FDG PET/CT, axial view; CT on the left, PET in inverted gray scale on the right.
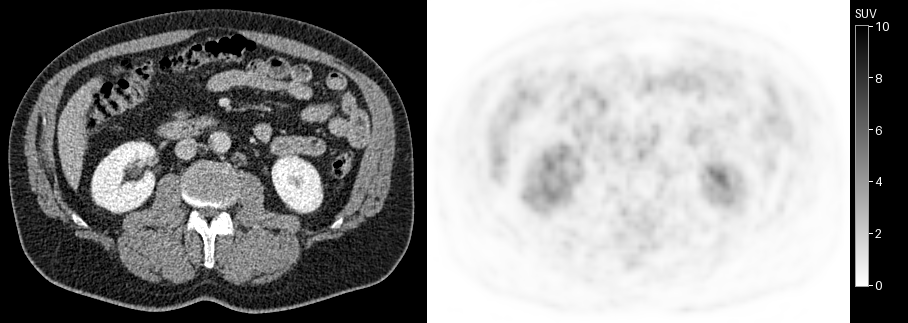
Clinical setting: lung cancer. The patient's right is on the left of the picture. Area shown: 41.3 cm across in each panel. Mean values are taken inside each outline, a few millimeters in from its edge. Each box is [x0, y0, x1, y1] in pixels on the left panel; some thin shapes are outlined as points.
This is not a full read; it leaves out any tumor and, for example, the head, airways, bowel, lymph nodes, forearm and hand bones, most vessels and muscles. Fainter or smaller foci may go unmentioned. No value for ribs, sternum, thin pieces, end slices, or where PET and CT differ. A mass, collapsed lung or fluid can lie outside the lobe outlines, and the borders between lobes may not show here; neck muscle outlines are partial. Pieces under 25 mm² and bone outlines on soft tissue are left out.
The slice passes through the abdomen.
| Structure | Location | Uptake |
|---|---|---|
| left kidney | [272, 156, 322, 212] | SUVmean 2.8 |
| right kidney | [92, 141, 155, 212] | SUVmean 2.9 |
| liver | [58, 78, 100, 188] | - |
| aorta | [209, 132, 231, 152] | SUVmean 2.0 |
| inferior vena cava | [175, 138, 197, 158] | SUVmean 1.6 |
| left deep back muscles | [218, 229, 294, 280] | SUVmean 0.6 |
| right deep back muscles | [122, 230, 200, 280] | SUVmean 0.7 |
| left psoas | [241, 173, 263, 217] | SUVmean 0.8 |
| right psoas | [153, 175, 178, 218] | SUVmean 0.7 |
| vertebrae (parts of two levels) | [184, 196, 195, 203] and [187, 212, 197, 229] and [221, 212, 232, 234] and [195, 218, 225, 266] | SUVmean 1.3 |
| right rib | [72, 213, 86, 226] | - |
| left rib | [332, 219, 342, 226] | - |
Increased uptake in or close to the left kidney lies at [283, 169, 299, 186]; peak SUV 5.5 in this picture. Increased uptake in or close to the right kidney lies at [117, 184, 129, 199] and [120, 161, 125, 170]; brightest of these: peak SUV 4.7 in this picture.